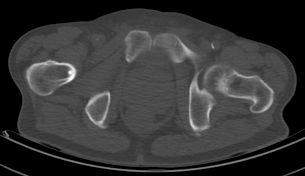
Axial CT, bone window.
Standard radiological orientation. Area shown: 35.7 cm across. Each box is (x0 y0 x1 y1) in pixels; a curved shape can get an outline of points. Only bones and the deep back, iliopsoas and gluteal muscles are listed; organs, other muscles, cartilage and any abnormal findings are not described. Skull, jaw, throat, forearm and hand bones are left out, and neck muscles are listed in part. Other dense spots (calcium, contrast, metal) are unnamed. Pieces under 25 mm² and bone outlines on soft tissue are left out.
The slice passes through the pelvis.
The left ischium is at (188 70 215 135). The left pubis is at (153 34 198 67). The right ischium is at (85 91 109 128). Right pubis: (124 30 150 62). Left femur: (203 64 273 113). Right femur: (26 60 77 95). Left gluteus maximus: (154 118 267 156). Right gluteus maximus: (36 101 126 151). Left iliopsoas muscle at (221 46 248 69). Right iliopsoas muscle at (60 43 85 60).